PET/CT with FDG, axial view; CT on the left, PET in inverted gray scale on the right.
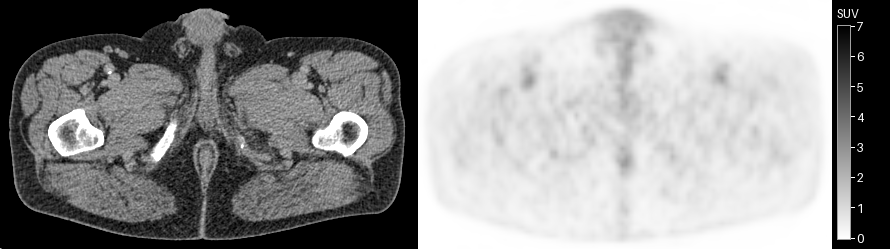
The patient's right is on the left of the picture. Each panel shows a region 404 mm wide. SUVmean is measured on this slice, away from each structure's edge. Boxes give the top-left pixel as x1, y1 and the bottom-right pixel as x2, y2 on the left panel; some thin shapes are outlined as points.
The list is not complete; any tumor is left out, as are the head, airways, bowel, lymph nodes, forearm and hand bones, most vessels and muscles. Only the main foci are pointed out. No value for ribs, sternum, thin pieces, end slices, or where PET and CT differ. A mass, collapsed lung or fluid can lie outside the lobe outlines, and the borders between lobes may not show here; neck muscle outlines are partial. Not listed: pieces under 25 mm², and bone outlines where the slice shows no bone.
Pelvis.
Anatomy and uptake:
Left gluteus maximus: x1=235 y1=162 x2=357 y2=218; SUVmean 0.6
Right gluteus maximus: x1=44 y1=165 x2=173 y2=218; SUVmean 0.5
Right inferior pubic (ischiopubic) ramus and ischium: x1=151 y1=121 x2=176 y2=160
Left femur: x1=313 y1=111 x2=367 y2=155; SUVmean 0.9
Right femur: x1=48 y1=109 x2=103 y2=155; SUVmean 0.9